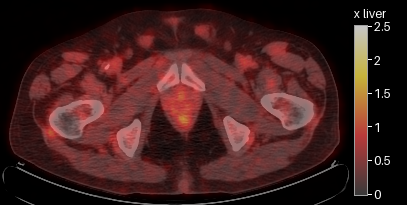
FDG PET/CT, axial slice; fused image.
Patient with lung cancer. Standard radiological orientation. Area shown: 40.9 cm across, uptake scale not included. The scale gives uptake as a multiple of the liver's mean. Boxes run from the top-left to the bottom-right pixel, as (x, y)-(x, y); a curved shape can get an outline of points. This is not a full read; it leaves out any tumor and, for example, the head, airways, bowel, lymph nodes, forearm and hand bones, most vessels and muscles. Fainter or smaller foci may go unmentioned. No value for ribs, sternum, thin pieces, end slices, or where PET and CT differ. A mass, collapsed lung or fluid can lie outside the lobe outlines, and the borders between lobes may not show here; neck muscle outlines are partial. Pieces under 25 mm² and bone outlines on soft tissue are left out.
The slice passes through the pelvis.
Structures:
Right femoral artery: (101, 63)-(108, 69)
Right femoral vein: (111, 60)-(119, 69)
Left gluteus maximus: (203, 135)-(307, 179); mean uptake 0.3 times the liver's
Right gluteus maximus: (51, 140)-(164, 181); mean uptake 0.4 times the liver's
Left iliopsoas: (259, 68)-(280, 88); mean uptake 0.6 times the liver's
Right iliopsoas: (81, 74)-(102, 94); mean uptake 0.6 times the liver's
Left ischium: (224, 116)-(249, 150); mean uptake 0.5 times the liver's
Left pubic bone: (181, 61)-(204, 91); mean uptake 0.6 times the liver's
Right ischium: (117, 120)-(140, 157); mean uptake 0.6 times the liver's
Right pubic bone: (157, 64)-(178, 91); mean uptake 0.7 times the liver's
Left femur: (261, 92)-(313, 129); mean uptake 0.3 times the liver's
Right femur: (49, 99)-(103, 138); mean uptake 0.4 times the liver's